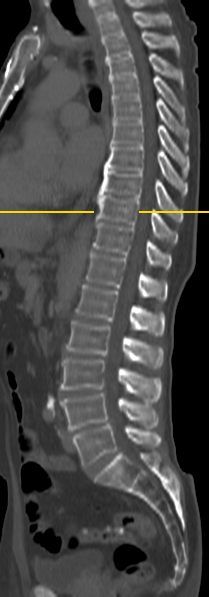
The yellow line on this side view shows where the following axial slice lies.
The line runs through the body of T10.
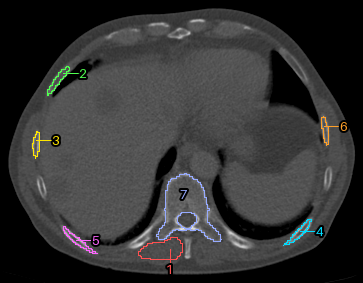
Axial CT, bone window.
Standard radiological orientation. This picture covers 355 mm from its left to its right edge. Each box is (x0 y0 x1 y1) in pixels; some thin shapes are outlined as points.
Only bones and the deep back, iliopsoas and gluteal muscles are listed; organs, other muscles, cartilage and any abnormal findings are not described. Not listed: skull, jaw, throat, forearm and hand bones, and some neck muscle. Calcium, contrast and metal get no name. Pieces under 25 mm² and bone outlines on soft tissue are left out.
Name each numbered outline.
1: right deep back muscles
2: right 6th rib
3: right 7th rib
4: left 9th rib
5: right 9th rib
6: left 7th rib
7: T10 vertebra
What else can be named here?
Part of T9: (184 237 190 258)
Left 6th rib: (281 49 306 82)
Left 8th rib: (324 168 331 190)
Left 10th rib: (222 226 253 248) and (211 213 220 227)
Right 8th rib: (38 177 46 199)
Right 10th rib: (127 214 162 248)
Sternum: (177 27 180 39)
Left deep back muscles: (192 237 242 261)